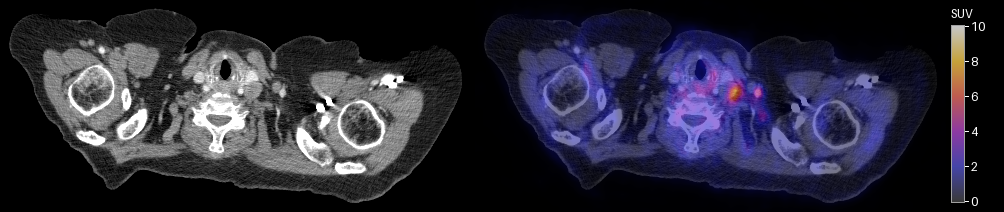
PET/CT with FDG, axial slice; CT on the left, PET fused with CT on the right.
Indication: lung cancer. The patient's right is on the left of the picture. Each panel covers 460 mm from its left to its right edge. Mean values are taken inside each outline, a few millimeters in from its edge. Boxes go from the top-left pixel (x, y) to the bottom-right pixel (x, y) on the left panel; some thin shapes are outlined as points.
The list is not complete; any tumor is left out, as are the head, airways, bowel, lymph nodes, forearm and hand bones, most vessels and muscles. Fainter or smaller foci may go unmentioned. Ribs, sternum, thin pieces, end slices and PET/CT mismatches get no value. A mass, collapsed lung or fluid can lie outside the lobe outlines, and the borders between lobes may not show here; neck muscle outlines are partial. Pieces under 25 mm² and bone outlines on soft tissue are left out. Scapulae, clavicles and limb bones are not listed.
The slice passes through the middle of the neck.
[{"structure": "left deep back muscles (part)", "location": "(225, 131) to (250, 154)", "uptake": "SUVmean 1.9"}, {"structure": "right deep back muscles (part)", "location": "(182, 125) to (207, 149)", "uptake": "SUVmean 1.8"}, {"structure": "cervical vertebra", "location": "(191, 99) to (248, 152)"}]
Focal uptake in the middle of the neck, far left of the midline, at (253, 83) to (267, 102): peak SUV 7.5 in this picture. There is a focus of increased uptake in the middle of the neck, far left of the midline (peak SUV 4.7 in this picture), at (280, 89) to (286, 96).